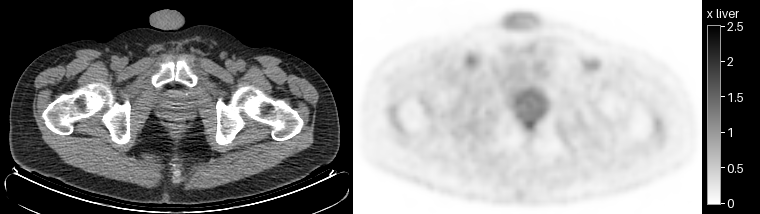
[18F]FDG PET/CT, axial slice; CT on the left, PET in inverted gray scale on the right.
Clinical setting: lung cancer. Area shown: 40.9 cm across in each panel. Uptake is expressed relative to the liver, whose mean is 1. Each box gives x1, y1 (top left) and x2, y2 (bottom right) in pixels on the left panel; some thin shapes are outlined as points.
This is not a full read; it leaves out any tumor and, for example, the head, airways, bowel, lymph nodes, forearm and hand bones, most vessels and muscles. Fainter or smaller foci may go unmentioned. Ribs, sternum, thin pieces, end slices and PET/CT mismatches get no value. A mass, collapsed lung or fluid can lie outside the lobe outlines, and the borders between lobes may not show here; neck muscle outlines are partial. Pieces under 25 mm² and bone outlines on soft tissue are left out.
The slice passes through the pelvis.
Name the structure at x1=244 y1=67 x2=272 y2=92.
Left iliopsoas, mean uptake 0.3 times the liver's.
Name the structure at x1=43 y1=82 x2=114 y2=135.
Right femur, mean uptake 0.3 times the liver's.
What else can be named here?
Left femoral artery: x1=237 y1=60 x2=244 y2=69
Left gluteus maximus: x1=190 y1=140 x2=307 y2=188; mean uptake 0.3 times the liver's
Right gluteus maximus: x1=49 y1=137 x2=156 y2=186; mean uptake 0.3 times the liver's
Left pubic bone: x1=176 y1=59 x2=196 y2=86; mean uptake 0.6 times the liver's
Left acetabulum and ischium: x1=216 y1=100 x2=244 y2=144; mean uptake 0.4 times the liver's
Right ischium: x1=103 y1=102 x2=129 y2=144; mean uptake 0.6 times the liver's
Right femoral vein: x1=119 y1=60 x2=123 y2=64
Right pubic bone: x1=152 y1=61 x2=173 y2=87; mean uptake 0.6 times the liver's
Right iliopsoas: x1=83 y1=62 x2=108 y2=79; mean uptake 0.5 times the liver's
Left femoral vein: x1=228 y1=62 x2=235 y2=69
Right femoral artery: x1=111 y1=56 x2=117 y2=63
Left femur: x1=230 y1=85 x2=302 y2=140; mean uptake 0.2 times the liver's